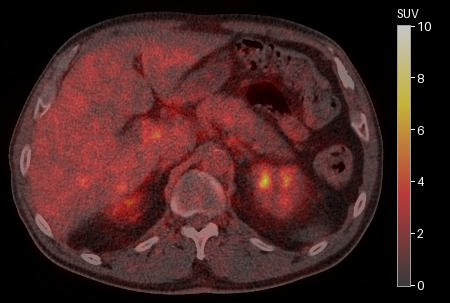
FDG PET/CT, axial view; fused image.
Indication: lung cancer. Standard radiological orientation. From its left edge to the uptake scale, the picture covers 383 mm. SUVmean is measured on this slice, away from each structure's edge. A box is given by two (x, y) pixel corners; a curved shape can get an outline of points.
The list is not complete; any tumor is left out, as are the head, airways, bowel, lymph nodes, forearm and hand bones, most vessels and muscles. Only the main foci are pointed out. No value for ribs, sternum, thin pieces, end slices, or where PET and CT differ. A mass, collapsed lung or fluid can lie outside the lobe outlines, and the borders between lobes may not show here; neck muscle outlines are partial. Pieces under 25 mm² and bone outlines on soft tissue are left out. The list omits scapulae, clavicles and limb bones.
Abdomen.
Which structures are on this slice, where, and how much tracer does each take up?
| Structure | Location | Uptake |
|---|---|---|
| left adrenal gland | (234, 142)-(251, 162) | - |
| right adrenal gland | (154, 160)-(174, 178) | - |
| left kidney | (251, 163)-(303, 216) | SUVmean 3.2 |
| right kidney | (126, 199)-(139, 207) | - |
| liver | (30, 29)-(228, 235) | SUVmean 2.2 |
| pancreas | (197, 93)-(291, 158) | SUVmean 2.1 |
| spleen | (300, 226)-(322, 239) | - |
| stomach | (181, 59)-(230, 99) | SUVmean 1.4 |
| aorta | (201, 148)-(228, 175) | SUVmean 2.2 |
| inferior vena cava | (160, 140)-(188, 159) | SUVmean 2.4 |
| portal and splenic vein | (131, 120)-(163, 138) and (238, 134)-(250, 142) and (252, 143)-(259, 150) | - |
| left deep back muscles | (207, 236)-(290, 278) | SUVmean 0.7 |
| right deep back muscles | (115, 239)-(193, 278) | SUVmean 0.8 |
| vertebrae (parts of two levels) | (194, 171)-(220, 190) and (172, 203)-(176, 210) and (209, 223)-(217, 235) and (184, 228)-(213, 258) | - |
| right ribs | (35, 99)-(49, 115) and (21, 145)-(29, 173) and (35, 214)-(51, 235) and (135, 237)-(157, 250) and (81, 254)-(100, 262) | - |
| left ribs | (352, 114)-(368, 139) and (354, 193)-(365, 215) and (251, 239)-(273, 250) and (311, 242)-(327, 253) | - |
Increased uptake in or close to the left kidney lies at (259, 170)-(270, 189) and (282, 173)-(290, 186); brightest of these: peak SUV 7.8 in this picture. Increased uptake in or close to the right kidney lies at (125, 200)-(133, 205); peak SUV 4.9 in this picture.